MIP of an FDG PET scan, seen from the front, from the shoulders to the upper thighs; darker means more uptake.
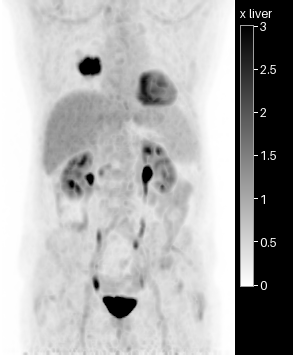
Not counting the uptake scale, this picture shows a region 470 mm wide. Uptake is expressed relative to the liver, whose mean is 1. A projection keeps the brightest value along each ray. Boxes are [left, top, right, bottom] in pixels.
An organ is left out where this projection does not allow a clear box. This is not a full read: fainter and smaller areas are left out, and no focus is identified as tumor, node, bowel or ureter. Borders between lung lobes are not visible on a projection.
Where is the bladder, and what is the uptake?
At [101, 294, 137, 318]; peak above the display maximum of 3 x liver.
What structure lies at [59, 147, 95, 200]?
Right kidney, peak above the display maximum of 3 x liver.
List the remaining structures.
Heart: [97, 67, 176, 115]; peak above the display maximum of 3 x liver
Liver: [42, 89, 147, 183]; around 1.1 on the scale as projected
Spleen: [132, 98, 195, 168]; around 0.7 on the scale as projected
Left kidney: [136, 137, 176, 198]; peak above the display maximum of 3 x liver
Focal uptake in the right lung field, in or next to the lower lobe of the right lung, at [77, 57, 101, 77]: peak above the display maximum of 3 x liver.
Further areas of uptake project over the abdomen or pelvis at [92, 277, 98, 290]; peak above the display maximum of 3 x liver.